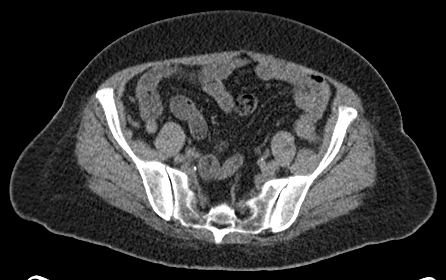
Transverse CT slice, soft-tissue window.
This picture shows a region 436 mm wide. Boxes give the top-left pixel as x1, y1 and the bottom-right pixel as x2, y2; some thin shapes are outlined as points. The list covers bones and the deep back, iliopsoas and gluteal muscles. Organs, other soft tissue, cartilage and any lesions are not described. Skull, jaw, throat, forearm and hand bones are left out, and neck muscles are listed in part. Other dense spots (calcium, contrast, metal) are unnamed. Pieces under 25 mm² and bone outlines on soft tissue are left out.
Pelvis.
Left ilium at outline 339,107 353,108 356,115 347,124 336,154 310,182 292,223 281,231 273,231 270,219 285,187 283,182 293,176 307,175 325,157 336,135. The right ilium is at outline 108,87 112,88 122,137 130,149 139,158 159,162 165,170 167,168 172,195 172,214 167,220 151,206 136,162 111,132 105,110 96,95 97,91. The sacrum is at outline 171,168 186,175 187,187 193,196 189,206 199,216 207,215 211,208 224,204 233,210 240,222 249,221 254,208 247,202 262,194 263,185 281,179 284,186 270,207 267,227 253,234 230,231 216,241 214,233 207,227 187,226 174,217 176,199 168,174. The left deep back muscles are at x1=230 y1=235 x2=244 y2=241. Right deep back muscles at x1=191 y1=228 x2=212 y2=240. Left gluteus maximus: outline 347,198 358,199 358,204 346,214 296,232 303,218. The right gluteus maximus is at outline 90,178 113,185 153,215 169,222 178,234 160,231 130,210 100,197 86,183. The left gluteus medius is at x1=302 y1=128 x2=372 y2=210. Right gluteus medius at x1=76 y1=116 x2=144 y2=197. Left gluteus minimus at x1=336 y1=138 x2=349 y2=160. Right gluteus minimus at outline 96,105 101,108 110,132 125,155 119,152 106,138 94,110. Left iliopsoas at x1=271 y1=113 x2=336 y2=174. The right iliopsoas is at x1=120 y1=118 x2=184 y2=160.